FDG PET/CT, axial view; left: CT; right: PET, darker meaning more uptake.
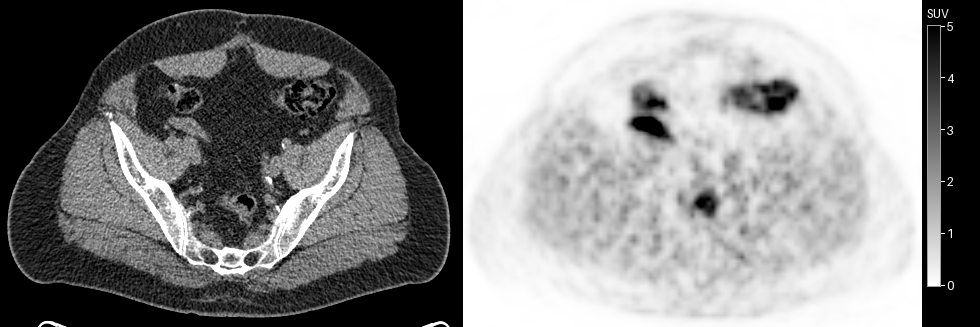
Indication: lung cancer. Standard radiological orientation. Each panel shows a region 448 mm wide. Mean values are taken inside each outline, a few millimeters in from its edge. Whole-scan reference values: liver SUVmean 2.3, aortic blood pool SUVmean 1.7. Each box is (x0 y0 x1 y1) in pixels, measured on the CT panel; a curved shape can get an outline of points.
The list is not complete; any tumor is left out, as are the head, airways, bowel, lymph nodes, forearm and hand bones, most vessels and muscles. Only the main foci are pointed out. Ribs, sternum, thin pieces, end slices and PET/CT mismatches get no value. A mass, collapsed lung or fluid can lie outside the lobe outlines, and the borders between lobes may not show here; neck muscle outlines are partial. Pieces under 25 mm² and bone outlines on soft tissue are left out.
Pelvic level.
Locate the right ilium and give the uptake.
Outline 111,122 123,131 141,166 166,182 180,207 184,238 177,249 170,243 144,197 125,176; SUVmean about 1.4.
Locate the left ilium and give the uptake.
Outline 350,133 354,133 343,183 321,205 297,244 281,258 278,242 287,219 288,200 318,183 330,169 336,150; SUVmean about 1.4.
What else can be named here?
Left gluteus minimus: outline 361,137 372,137 374,141 364,160 360,181 347,198 328,204 328,199 347,178 351,147; SUVmean about 0.9
Left iliac artery: (282 139 290 149)
Sacrum: outline 284,207 286,207 286,219 284,220 284,224 281,227 280,233 278,234 278,238 277,239 277,252 278,255 280,256 280,258 270,267 254,266 251,267 250,269 245,270 243,273 239,273 238,272 219,273 216,272 212,267 208,266 207,264 193,264 190,263 188,261 187,257 184,256 185,227 184,226 184,220 182,219 181,211 186,211 187,213 189,213 189,215 187,216 187,218 189,219 187,221 189,222 190,225 190,232 195,237 195,239 203,245 203,247 199,247 198,248 198,252 200,253 200,256 203,257 203,261 205,264 213,265 218,261 218,256 216,255 216,253 211,248 213,248 214,250 223,250 224,248 237,248 238,250 243,250 244,251 252,250 248,250 247,251 246,255 243,257 243,261 244,264 247,265 248,267 253,267 254,265 258,263 259,259 262,256 262,251 258,249 254,250 254,248 260,247 261,245 264,244 264,242 266,242 270,238 271,230 273,229 274,220 278,218 279,213 281,212 282,208; SUVmean about 1.2
Left iliac vein: (268 156 281 175)
Right iliac artery: (184 136 195 147)
Right iliac vein: (188 147 200 164)
Left gluteus medius: (314 139 404 236); SUVmean about 1.3
Right gluteus minimus: outline 97,127 109,131 118,166 140,194 141,203 128,198 111,183 97,139; SUVmean about 1.3
Left gluteus maximus: (273 230 398 287); SUVmean about 1.0
Right iliopsoas: (121 120 186 179); SUVmean about 1.1
Right gluteus maximus: (61 217 187 283); SUVmean about 1.1
Right gluteus medius: (62 131 155 230); SUVmean about 1.4
Left iliopsoas: (281 122 349 187); SUVmean about 1.1
There is increased uptake outside the named organs at (296 82 332 111), (168 116 205 137), (232 195 251 213) and (182 97 201 108) (highest among them: peak over SUV 5, where the scale ends).